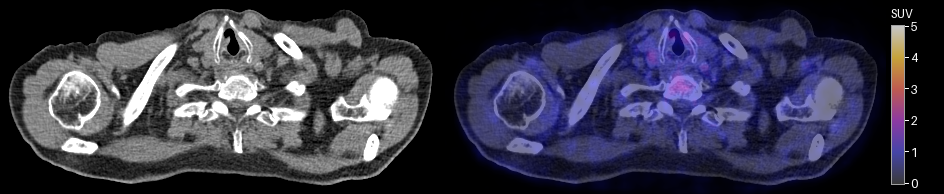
18F-FDG PET/CT, axial slice; left: CT; right: fused PET/CT.
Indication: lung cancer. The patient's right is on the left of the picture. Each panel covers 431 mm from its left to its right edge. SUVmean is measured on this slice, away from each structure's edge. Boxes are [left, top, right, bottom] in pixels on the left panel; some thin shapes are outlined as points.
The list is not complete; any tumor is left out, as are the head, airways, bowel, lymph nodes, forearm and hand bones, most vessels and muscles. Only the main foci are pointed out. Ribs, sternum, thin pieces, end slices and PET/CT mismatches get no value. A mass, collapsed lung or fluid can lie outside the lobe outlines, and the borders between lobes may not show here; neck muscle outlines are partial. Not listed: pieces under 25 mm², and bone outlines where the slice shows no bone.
The slice passes through the thoracic inlet.
| Structure | Location | Uptake |
|---|---|---|
| left thyroid lobe | [251, 54, 258, 65] | - |
| right thyroid lobe | [205, 49, 212, 59] | - |
| left deep back muscles | [244, 122, 272, 148] | SUVmean 0.6 |
| right deep back muscles | [198, 119, 229, 144] | SUVmean 0.6 |
| left clavicle | [274, 33, 302, 60] | SUVmean 0.6 |
| right clavicle | outline 173,44 176,48 154,81 142,109 124,125 120,111 157,56 | SUVmean 0.7 |
| left humerus | [366, 77, 397, 118] | SUVmean 0.3 |
| right humerus | [49, 71, 100, 129] | SUVmean 0.4 |
| left scapula | [331, 94, 382, 122] and [364, 134, 379, 160] | SUVmean 0.6 |
| right scapula | [63, 138, 96, 153] | SUVmean 0.6 |
| vertebrae (parts of two levels) | [218, 76, 256, 100] and [200, 102, 226, 121] and [247, 105, 260, 112] and [258, 112, 276, 124] and [233, 130, 240, 152] | SUVmean 1.4 |
| right ribs | [177, 84, 200, 95] and [175, 102, 206, 115] | - |
| left ribs | [286, 82, 303, 95] and [271, 107, 303, 120] | - |